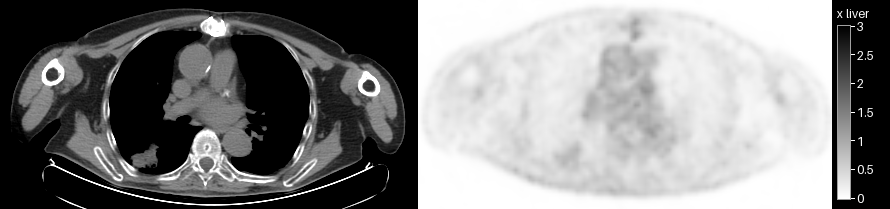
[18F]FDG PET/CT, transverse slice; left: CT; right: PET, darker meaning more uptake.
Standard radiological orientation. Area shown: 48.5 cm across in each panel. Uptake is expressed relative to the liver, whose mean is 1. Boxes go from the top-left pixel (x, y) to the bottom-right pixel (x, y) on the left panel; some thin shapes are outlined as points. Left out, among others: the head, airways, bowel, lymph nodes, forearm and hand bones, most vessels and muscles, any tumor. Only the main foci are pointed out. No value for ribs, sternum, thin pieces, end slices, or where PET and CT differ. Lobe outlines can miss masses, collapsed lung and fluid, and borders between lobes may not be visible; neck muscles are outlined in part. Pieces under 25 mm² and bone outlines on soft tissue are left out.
Thoracic level.
Structures:
Left lower lobe: (232, 125) to (300, 174); mean uptake 0.3 times the liver's
Right lower lobe: (139, 122) to (200, 174) and (126, 158) to (131, 163); mean uptake 0.4 times the liver's
Left upper lobe: (233, 35) to (309, 134); mean uptake 0.2 times the liver's
Right upper lobe: (110, 31) to (200, 158); mean uptake 0.2 times the liver's
Left atrium: (205, 102) to (225, 117)
Aorta: (179, 45) to (210, 79) and (223, 128) to (251, 157); mean uptake 0.8 times the liver's
Pulmonary artery: (209, 52) to (233, 88) and (167, 91) to (204, 117); mean uptake 0.8 times the liver's
Left deep back muscles: (210, 177) to (240, 190)
Right deep back muscles: (177, 175) to (200, 188)
Left humerus: (359, 72) to (379, 96); mean uptake 0.2 times the liver's
Right humerus: (42, 59) to (63, 85); mean uptake 0.2 times the liver's
Left scapula: outline (312, 159) (316, 160) (315, 163) (307, 172) (290, 185) (287, 186) (284, 184) (285, 181) (293, 179)
Right scapula: outline (96, 146) (101, 149) (115, 171) (122, 176) (120, 180) (114, 178) (101, 163) (95, 153) (94, 148)
Sternum: (201, 18) to (227, 36)
Vertebrae (parts of two levels): outline (203, 131) (211, 132) (217, 138) (220, 148) (218, 164) (233, 180) (230, 181) (217, 172) (209, 172) (214, 160) (208, 155) (198, 160) (202, 171) (191, 170) (185, 177) (181, 177) (194, 163) (194, 140) and (199, 173) to (211, 183)
Right ribs: (132, 29) to (157, 48) and (108, 65) to (118, 83) and (104, 102) to (108, 118) and (107, 132) to (115, 149) and outline (189, 155) (191, 155) (192, 158) (190, 165) (178, 176) (171, 179) (161, 179) (162, 176) (179, 168) (187, 160) and (121, 161) to (135, 176)
Left ribs: (286, 45) to (297, 60) and (304, 72) to (312, 87) and (310, 101) to (315, 117) and (303, 125) to (310, 137) and (293, 146) to (302, 163) and outline (223, 155) (237, 171) (252, 176) (271, 177) (272, 180) (259, 182) (236, 179) (223, 166) (221, 161)